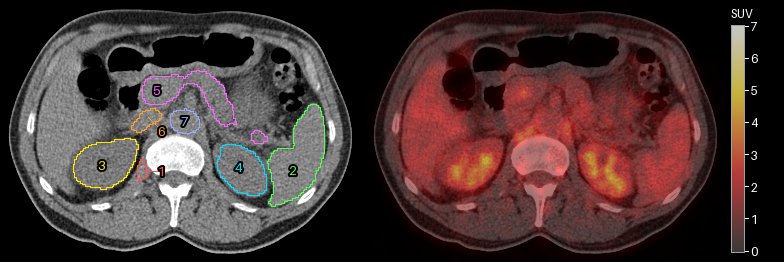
18F-FDG PET/CT, axial slice; CT on the left, PET fused with CT on the right.
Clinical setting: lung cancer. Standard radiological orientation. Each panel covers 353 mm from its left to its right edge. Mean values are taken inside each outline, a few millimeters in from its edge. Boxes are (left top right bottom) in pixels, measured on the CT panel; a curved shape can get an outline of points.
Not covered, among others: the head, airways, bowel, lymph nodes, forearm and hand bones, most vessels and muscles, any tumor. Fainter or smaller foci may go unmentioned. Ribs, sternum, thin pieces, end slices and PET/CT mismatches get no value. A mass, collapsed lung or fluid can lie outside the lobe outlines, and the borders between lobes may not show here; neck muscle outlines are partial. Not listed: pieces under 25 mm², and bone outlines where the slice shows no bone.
Abdominal level.
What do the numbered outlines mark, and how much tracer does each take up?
1: right psoas
2: spleen, SUVmean about 2.0, similar to the liver
3: right kidney, SUVmean about 2.8, above the liver
4: left kidney, SUVmean about 3.1, above the liver
5: pancreas, SUVmean about 1.7, similar to the liver
6: inferior vena cava, SUVmean about 1.4, below the liver
7: aorta, SUVmean about 1.8, similar to the liver
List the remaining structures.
Left adrenal gland: (210 122 223 137)
Liver: (36 36 104 193); SUVmean about 1.9
Stomach: (107 33 261 80) and (233 81 273 126); SUVmean about 0.3, well below the liver
Left deep back muscles: (182 194 253 238); SUVmean about 0.6
Right deep back muscles: (87 198 167 235); SUVmean about 0.6
Left psoas: (207 165 210 177)
Vertebra: (147 138 204 173) and outline 165,185 171,188 180,185 189,187 186,195 179,198 175,226 171,226 170,223 170,199 160,190 160,187; SUVmean about 1.8
Right ribs: (28 113 35 132) and (40 178 52 192) and (91 204 109 209)
Left ribs: (328 119 333 140) and (299 187 315 203) and (234 204 256 210)
On PET there is increased uptake at (222 154 229 163) and (241 167 255 189), in or next to the left kidney (highest among them: peak SUV 4.7 in this picture). Increased uptake in or close to the right kidney lies at (117 157 124 166); peak SUV 4.8 in this picture.